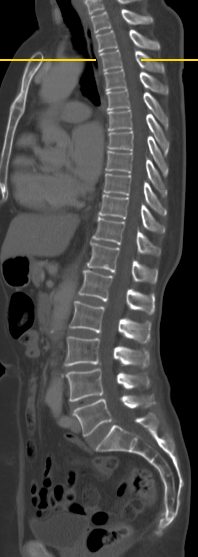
Sagittal CT along the spine; the yellow line, broken over the vertebra, marks the level of the next picture.
The line crosses the T3 vertebral body.
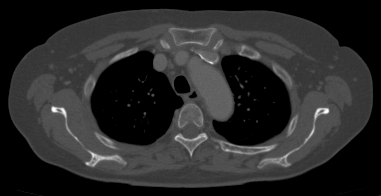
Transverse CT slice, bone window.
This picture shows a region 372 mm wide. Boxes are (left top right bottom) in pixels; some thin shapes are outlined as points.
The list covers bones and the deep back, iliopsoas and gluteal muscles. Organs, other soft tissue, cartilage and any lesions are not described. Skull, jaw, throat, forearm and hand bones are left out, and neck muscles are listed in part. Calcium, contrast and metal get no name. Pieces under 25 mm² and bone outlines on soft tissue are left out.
The T3 vertebra is at (177 103 203 127) and (174 134 207 155). The left 1st rib is at (237 46 260 59). Left 2nd rib: (273 65 290 88). Left 3rd rib: (287 116 297 136). Left 4th rib at (215 139 273 153). The right 1st rib is at (110 48 136 62). Right 2nd rib at (84 79 95 98). Right 3rd rib: (96 134 118 148). Sternum at (168 28 216 48). Left clavicle at (213 39 222 49). Right clavicle: (160 39 169 48). The left scapula is at outline 319,107 328,108 328,112 316,119 311,136 288,156 289,164 283,166 269,163 260,166 264,158 279,157 299,146 309,134 314,113. Right scapula at outline 52,106 65,109 69,129 85,148 103,155 116,153 124,162 102,160 93,166 87,165 89,153 68,132 63,116 53,112. Left deep back muscles at (196 145 226 164). Right deep back muscles: (157 143 186 164).